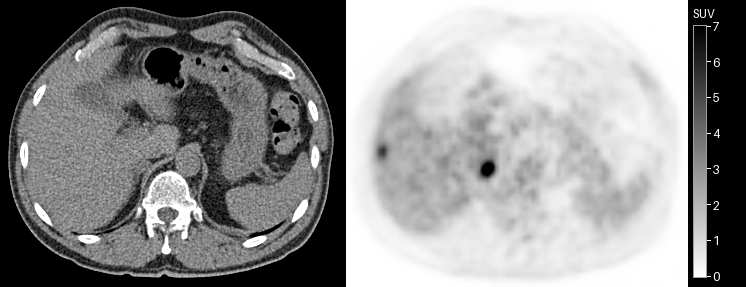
FDG PET/CT, axial view; CT on the left, PET in inverted gray scale on the right.
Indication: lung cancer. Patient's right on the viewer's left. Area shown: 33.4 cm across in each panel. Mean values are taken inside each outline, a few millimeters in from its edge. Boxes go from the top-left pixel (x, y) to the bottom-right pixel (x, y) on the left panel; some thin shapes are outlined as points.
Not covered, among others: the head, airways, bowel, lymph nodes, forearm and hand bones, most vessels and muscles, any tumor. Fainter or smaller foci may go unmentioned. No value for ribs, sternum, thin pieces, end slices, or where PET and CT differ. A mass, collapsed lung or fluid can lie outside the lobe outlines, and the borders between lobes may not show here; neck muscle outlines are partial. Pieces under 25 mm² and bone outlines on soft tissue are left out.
Abdominal level.
On this slice:
Right adrenal gland: (132, 159) to (149, 190); no mean, as the focus overlaps it
Gallbladder: (75, 81) to (123, 120); SUVmean 1.1
Liver: (29, 47) to (178, 231) and (109, 78) to (172, 118); SUVmean 2.1
Spleen: (226, 153) to (309, 229); SUVmean 1.9
Stomach: (143, 45) to (266, 178); SUVmean 0.8
Aorta: (175, 150) to (200, 175); SUVmean 2.2
Inferior vena cava: (141, 145) to (163, 160)
Portal and splenic vein: (135, 127) to (149, 135)
Left deep back muscles: (173, 230) to (240, 264); SUVmean 0.7
Right deep back muscles: (93, 228) to (160, 261); SUVmean 0.6
Vertebrae (parts of two levels): (142, 172) to (195, 239) and (173, 226) to (181, 229) and (162, 240) to (169, 252); SUVmean 1.9
Right ribs: (35, 85) to (45, 103) and (21, 142) to (26, 166) and (35, 202) to (49, 223) and (78, 235) to (97, 241)
Left ribs: (280, 64) to (294, 78) and (309, 101) to (317, 118) and (312, 145) to (319, 166) and (293, 199) to (306, 220) and (194, 208) to (200, 217) and (244, 236) to (265, 246)
There is a focus of increased uptake at the edge of the right adrenal gland (peak above SUV 7, the top of the scale), at (134, 159) to (149, 178).
There is increased uptake at (32, 145) to (40, 157) (peak SUV 5.7 in this picture).